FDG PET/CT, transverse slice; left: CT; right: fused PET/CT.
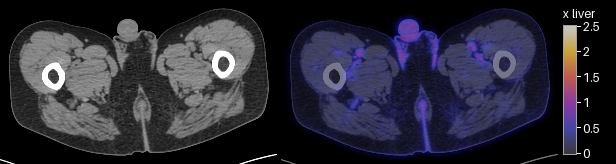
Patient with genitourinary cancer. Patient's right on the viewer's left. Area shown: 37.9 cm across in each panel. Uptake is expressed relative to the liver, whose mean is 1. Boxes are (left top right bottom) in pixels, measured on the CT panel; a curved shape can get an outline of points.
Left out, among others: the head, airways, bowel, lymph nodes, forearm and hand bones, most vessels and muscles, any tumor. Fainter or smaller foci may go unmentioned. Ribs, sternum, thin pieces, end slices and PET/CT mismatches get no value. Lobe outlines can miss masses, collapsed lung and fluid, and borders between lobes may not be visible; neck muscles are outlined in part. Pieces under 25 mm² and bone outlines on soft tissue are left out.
Upper thighs.
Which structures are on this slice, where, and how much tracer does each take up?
The left gluteus maximus is at (171 89 241 135), about 0.2 x liver. The right gluteus maximus is at (41 101 116 138), about 0.2 x liver. Left femur (212 50 234 77): about 0.1 x liver. The right femur is at (42 62 64 89), about 0.1 x liver.